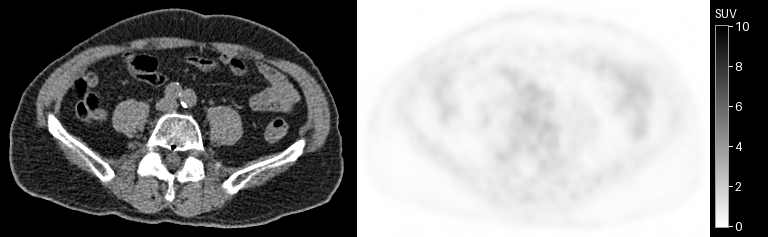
[18F]FDG PET/CT, axial slice; CT on the left, PET in inverted gray scale on the right.
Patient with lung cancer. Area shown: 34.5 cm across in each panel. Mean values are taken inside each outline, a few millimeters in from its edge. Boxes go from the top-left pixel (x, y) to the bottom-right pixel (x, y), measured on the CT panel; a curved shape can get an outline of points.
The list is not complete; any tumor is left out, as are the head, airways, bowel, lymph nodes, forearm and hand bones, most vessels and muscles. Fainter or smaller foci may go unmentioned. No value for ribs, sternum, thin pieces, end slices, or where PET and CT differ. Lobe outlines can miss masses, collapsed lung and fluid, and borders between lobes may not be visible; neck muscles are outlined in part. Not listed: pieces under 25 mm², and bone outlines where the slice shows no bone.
Level of the iliac crests.
Outlined structures:
- Left common iliac artery: (181, 89) to (196, 108); SUVmean 1.5
- Right common iliac artery: (164, 83) to (180, 99)
- Left common iliac vein: (169, 103) to (177, 109)
- Right common iliac vein: (155, 98) to (168, 111)
- Left deep back muscles: (177, 178) to (223, 214); SUVmean 0.8
- Right deep back muscles: (115, 166) to (163, 209); SUVmean 0.8
- Left gluteus medius: (251, 173) to (273, 186)
- Right gluteus medius: outline (57, 141) (82, 158) (93, 174) (87, 176) (63, 159) (55, 148)
- Left psoas: (208, 107) to (240, 143); SUVmean 0.8
- Right psoas: (114, 101) to (148, 135); SUVmean 0.8
- Left ilium: outline (300, 138) (304, 138) (304, 146) (296, 159) (257, 172) (231, 194) (221, 186) (238, 170) (277, 157); SUVmean 0.9
- Right ilium: outline (49, 112) (74, 140) (108, 164) (113, 170) (113, 179) (103, 182) (76, 151) (49, 131); SUVmean 0.9
- Vertebra: (149, 113) to (202, 149) and outline (155, 157) (165, 171) (173, 175) (171, 199) (166, 197) (169, 188) (167, 179) (161, 179) (153, 174) (144, 174) (144, 170) and (178, 164) to (197, 182); SUVmean 1.7